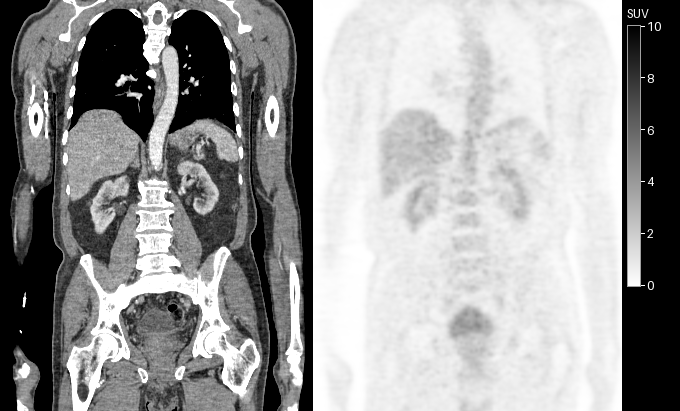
FDG PET/CT, coronal slice; CT on the left, PET in inverted gray scale on the right.
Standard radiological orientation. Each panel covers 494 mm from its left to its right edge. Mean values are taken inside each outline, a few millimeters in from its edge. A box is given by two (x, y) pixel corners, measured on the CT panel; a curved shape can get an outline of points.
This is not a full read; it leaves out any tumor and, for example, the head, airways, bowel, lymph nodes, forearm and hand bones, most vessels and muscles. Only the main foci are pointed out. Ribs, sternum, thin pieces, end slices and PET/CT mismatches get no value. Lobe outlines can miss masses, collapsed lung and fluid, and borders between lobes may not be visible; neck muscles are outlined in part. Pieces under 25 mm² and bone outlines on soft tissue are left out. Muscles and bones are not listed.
The plane lies in the middle of the trunk.
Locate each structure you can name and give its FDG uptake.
| Structure | Location | Uptake |
|---|---|---|
| right adrenal gland | (130, 151)-(139, 167) | - |
| urinary bladder | (137, 320)-(176, 338) | peak SUV 4.6 in this picture |
| left kidney | (177, 161)-(218, 214) | SUVmean 2.3 |
| right kidney | (90, 176)-(128, 233) | SUVmean 2.5 |
| liver | (67, 109)-(139, 200) | SUVmean 2.3 |
| left lower lobe | (168, 11)-(235, 131) | SUVmean 0.5 |
| right lower lobe | (70, 51)-(153, 140) | SUVmean 0.5 |
| left upper lobe | (173, 11)-(189, 23) and (203, 13)-(212, 20) | - |
| right upper lobe | (77, 9)-(143, 73) | SUVmean 0.4 |
| pancreas | (197, 150)-(203, 158) | - |
| spleen | (185, 119)-(237, 161) | SUVmean 1.6 |
| stomach | (170, 129)-(195, 148) | SUVmean 1.5 |
| aorta | (149, 46)-(178, 165) | SUVmean 2.2 |
| portal and splenic vein | (196, 144)-(200, 149) | - |
Increased uptake in or close to the urinary bladder lies at (142, 318)-(167, 328) and (162, 314)-(164, 316); highest among them: peak SUV 4.6 in this picture.
There is also increased uptake at (151, 312)-(153, 314) (peak SUV 4.1 in this picture).